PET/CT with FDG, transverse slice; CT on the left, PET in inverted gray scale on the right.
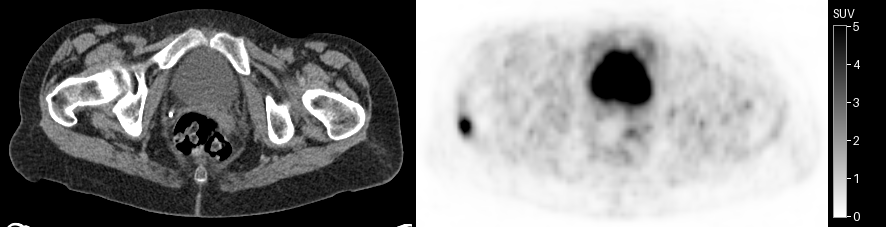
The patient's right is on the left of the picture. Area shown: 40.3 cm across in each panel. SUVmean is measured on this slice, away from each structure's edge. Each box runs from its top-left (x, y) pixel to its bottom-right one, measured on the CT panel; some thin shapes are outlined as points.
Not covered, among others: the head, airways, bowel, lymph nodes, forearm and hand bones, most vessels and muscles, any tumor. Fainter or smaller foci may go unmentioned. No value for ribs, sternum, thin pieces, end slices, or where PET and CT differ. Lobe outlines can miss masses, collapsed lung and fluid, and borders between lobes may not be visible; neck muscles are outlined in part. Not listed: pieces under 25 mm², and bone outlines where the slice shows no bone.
The slice passes through the pelvis.
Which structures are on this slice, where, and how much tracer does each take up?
Urinary bladder (172, 49) to (237, 106): peak above SUV 5, the top of the scale. The right femoral artery is at (125, 35) to (135, 42). The right femoral vein is at (136, 39) to (141, 44). Left gluteus maximus (223, 143) to (344, 191): SUVmean 0.8. Right gluteus maximus, outline (48, 125) (129, 149) (172, 172) (176, 184) (170, 187) (159, 184) (129, 171) (68, 153) (51, 138) (46, 130), SUVmean 0.8 outside the focus. Left iliopsoas (304, 65) to (329, 84): SUVmean 0.8. The right iliopsoas is at (88, 43) to (119, 62), SUVmean 1.1. The left ischium is at (266, 96) to (294, 143), SUVmean 1.4. Left pubic bone (211, 33) to (250, 73): SUVmean 2.3. The right acetabulum and ischium are at (112, 64) to (147, 136), SUVmean 1.2. The right pubic bone is at (154, 28) to (205, 67), SUVmean 2.0. The coccyx or lowest sacrum is at (195, 170) to (205, 181). Left femur (302, 89) to (364, 139): SUVmean 0.9. Right femur (46, 64) to (130, 126): SUVmean 0.8.
Focal uptake at the edge of the right gluteus maximus, at (44, 119) to (53, 133): peak above SUV 5, the top of the scale.